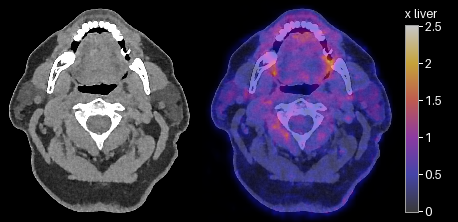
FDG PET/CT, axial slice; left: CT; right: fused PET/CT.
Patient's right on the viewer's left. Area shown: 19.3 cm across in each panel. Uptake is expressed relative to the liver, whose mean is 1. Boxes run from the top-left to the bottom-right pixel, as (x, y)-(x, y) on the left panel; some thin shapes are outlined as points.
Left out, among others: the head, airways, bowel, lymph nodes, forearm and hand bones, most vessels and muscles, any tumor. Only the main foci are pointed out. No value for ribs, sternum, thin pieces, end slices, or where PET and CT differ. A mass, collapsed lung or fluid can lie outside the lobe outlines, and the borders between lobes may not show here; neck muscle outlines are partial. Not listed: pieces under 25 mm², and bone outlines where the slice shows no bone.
Level of the upper cervical spine.
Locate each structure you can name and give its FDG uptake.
On this slice:
- Cervical vertebra: outline (97, 98) (126, 109) (115, 109) (122, 117) (103, 142) (103, 151) (97, 149) (96, 142) (77, 123) (71, 109) (79, 104) (86, 106); mean uptake 0.6 times the liver's
There is a focus of increased uptake at the level of the upper neck, left of the midline, in front of the spine (peak uptake 1.8 times the liver's mean), at (121, 56)-(131, 73).